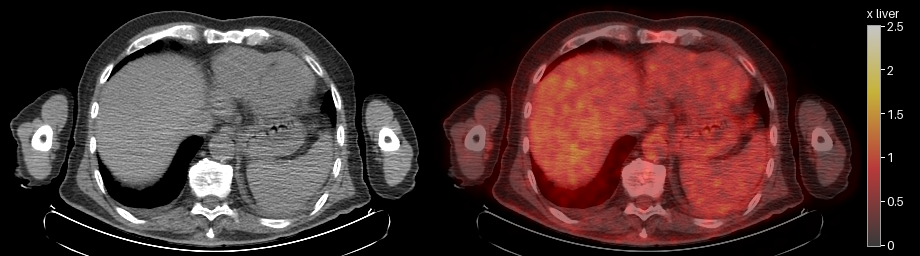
FDG PET/CT, transverse slice; left: CT; right: fused PET/CT.
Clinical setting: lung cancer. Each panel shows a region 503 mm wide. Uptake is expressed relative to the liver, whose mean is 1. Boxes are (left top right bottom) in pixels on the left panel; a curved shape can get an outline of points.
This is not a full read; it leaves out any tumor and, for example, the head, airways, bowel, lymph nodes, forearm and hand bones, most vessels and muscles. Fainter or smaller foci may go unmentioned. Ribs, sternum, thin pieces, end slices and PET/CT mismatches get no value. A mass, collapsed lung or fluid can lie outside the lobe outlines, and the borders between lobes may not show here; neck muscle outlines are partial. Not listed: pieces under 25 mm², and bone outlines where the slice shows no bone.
Lower chest and upper abdomen.
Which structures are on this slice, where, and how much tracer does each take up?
| Structure | Location | Uptake |
|---|---|---|
| liver | (97 57 202 184) | here 1.0 times the whole liver's mean |
| lower lobe of the right lung | (175 177 184 194) and (185 144 193 150) and (104 181 115 198) and (195 137 202 145) | - |
| middle lobe of the right lung | (123 42 160 60) | - |
| upper lobe of the left lung | (321 92 336 121) | - |
| spleen | (247 135 332 216) | about 0.8 x liver |
| stomach with its contents | (244 118 305 159) | about 0.8 x liver |
| heart muscle | (244 56 315 120) | about 0.8 x liver |
| right atrium | (210 95 219 106) | - |
| left ventricle | (264 65 306 107) | about 0.8 x liver |
| right ventricle | (210 47 287 101) | about 0.8 x liver |
| aorta | (208 133 234 159) | about 0.9 x liver |
| IVC | (184 110 213 135) | about 0.8 x liver |
| left paraspinal muscles | (216 218 257 235) | about 0.3 x liver |
| right paraspinal muscles | (161 214 206 233) | about 0.4 x liver |
| left humerus | (379 128 398 150) | about 0.3 x liver |
| right humerus | (32 125 52 150) | about 0.2 x liver |
| sternum | (207 30 242 42) | - |
| vertebrae (parts of three levels) | (190 159 226 176) and (192 176 229 197) and (192 205 236 219) and (207 230 212 236) | - |
| right ribs | (128 38 145 52) and (100 65 111 82) and (92 103 97 117) and (90 138 95 152) and (95 170 103 191) and (116 208 144 223) | - |
| left ribs | (306 57 322 75) and (332 87 340 108) and (338 127 343 145) and (333 159 340 176) and (311 194 327 214) and (260 219 288 227) | - |